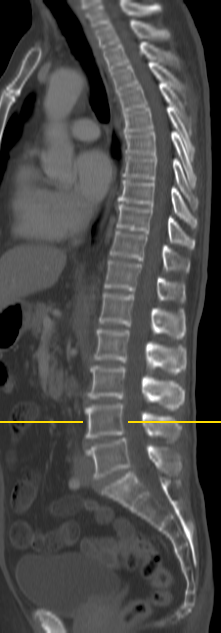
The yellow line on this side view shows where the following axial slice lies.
The line runs through the body of L4.
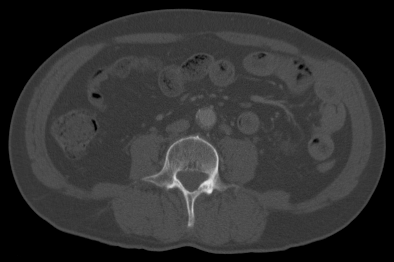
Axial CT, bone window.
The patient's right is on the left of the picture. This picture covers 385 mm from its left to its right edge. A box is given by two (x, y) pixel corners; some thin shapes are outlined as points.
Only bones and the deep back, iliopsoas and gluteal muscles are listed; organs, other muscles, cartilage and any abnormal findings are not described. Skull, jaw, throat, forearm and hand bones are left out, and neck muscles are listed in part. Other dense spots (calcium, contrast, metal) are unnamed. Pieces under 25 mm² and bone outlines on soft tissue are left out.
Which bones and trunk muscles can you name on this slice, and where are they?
The L4 vertebra is at outline (190, 136) (197, 136) (214, 146) (219, 157) (217, 176) (228, 187) (223, 190) (213, 188) (211, 193) (203, 192) (195, 197) (192, 203) (194, 219) (189, 227) (186, 199) (180, 189) (143, 179) (154, 176) (163, 168) (170, 145). Left deep back muscles at (198, 194)-(263, 241). The right deep back muscles are at (113, 188)-(185, 236). The left psoas is at (223, 139)-(255, 182). Right psoas at (132, 134)-(162, 175).